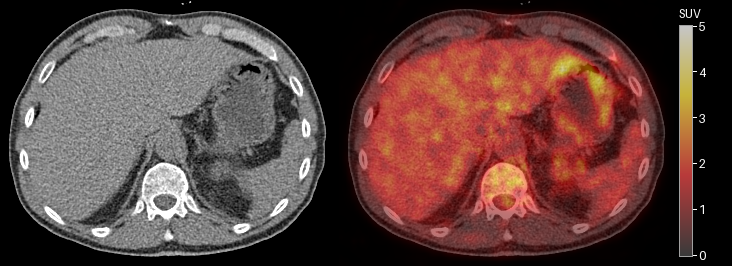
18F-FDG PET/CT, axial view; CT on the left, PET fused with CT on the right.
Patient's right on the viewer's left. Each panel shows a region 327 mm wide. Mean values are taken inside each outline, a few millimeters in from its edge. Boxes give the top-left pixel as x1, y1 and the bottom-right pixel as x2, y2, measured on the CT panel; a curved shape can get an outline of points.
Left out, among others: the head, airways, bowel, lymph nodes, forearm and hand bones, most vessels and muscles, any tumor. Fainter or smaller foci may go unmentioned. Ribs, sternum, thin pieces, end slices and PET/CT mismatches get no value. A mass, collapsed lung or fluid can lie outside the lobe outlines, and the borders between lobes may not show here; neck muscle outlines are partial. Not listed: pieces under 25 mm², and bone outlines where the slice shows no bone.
Abdominal level.
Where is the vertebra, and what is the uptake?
At x1=142 y1=163 x2=187 y2=219; mean SUV 2.6.
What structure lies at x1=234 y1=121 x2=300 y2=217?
Spleen, mean SUV 1.6, below the liver.
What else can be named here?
Left kidney: x1=210 y1=161 x2=229 y2=180
Stomach with its contents: x1=213 y1=60 x2=273 y2=151; mean SUV 1.7; within 1 cm of its outline or inside it: SUV up to 4.3 here
Right adrenal: x1=134 y1=149 x2=141 y2=165
Left paraspinal muscles: x1=173 y1=215 x2=230 y2=242; mean SUV 0.7
Left adrenal: x1=194 y1=135 x2=206 y2=152
Left ribs: x1=290 y1=77 x2=301 y2=94 and x1=302 y1=118 x2=309 y2=136 and x1=301 y1=158 x2=309 y2=177 and x1=186 y1=196 x2=200 y2=213 and x1=271 y1=198 x2=287 y2=216 and x1=234 y1=224 x2=249 y2=233
Right paraspinal muscles: x1=111 y1=217 x2=163 y2=243; mean SUV 0.8
Aorta: x1=156 y1=132 x2=184 y2=159; mean SUV 1.5, below the liver
Liver: x1=30 y1=38 x2=240 y2=219; mean SUV 2.0
IVC: x1=136 y1=135 x2=144 y2=148
Right ribs: x1=39 y1=61 x2=55 y2=82 and x1=25 y1=107 x2=33 y2=125 and x1=20 y1=149 x2=27 y2=168 and x1=135 y1=201 x2=143 y2=212 and x1=45 y1=206 x2=63 y2=222 and x1=91 y1=227 x2=107 y2=236